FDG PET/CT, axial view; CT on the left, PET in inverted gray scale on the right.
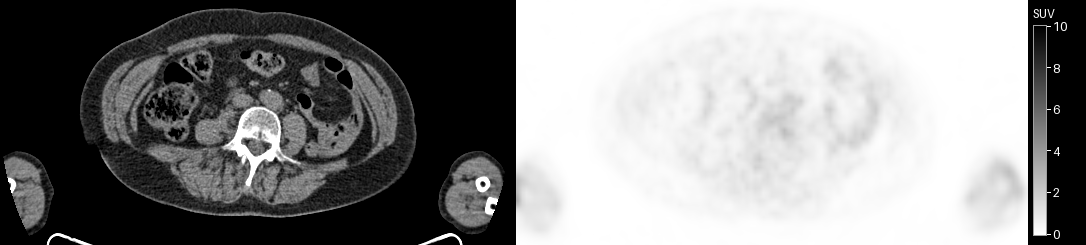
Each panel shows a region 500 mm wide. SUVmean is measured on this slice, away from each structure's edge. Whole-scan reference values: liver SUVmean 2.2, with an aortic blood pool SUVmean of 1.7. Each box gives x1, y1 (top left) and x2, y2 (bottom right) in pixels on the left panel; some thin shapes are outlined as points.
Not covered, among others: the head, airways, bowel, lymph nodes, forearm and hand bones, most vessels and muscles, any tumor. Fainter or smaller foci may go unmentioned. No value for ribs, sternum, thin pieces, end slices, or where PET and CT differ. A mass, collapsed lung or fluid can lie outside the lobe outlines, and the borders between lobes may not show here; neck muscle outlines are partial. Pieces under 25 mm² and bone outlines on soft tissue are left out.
Abdominal level.
| Structure | Location | Uptake |
|---|---|---|
| inferior vena cava | x1=232 y1=94 x2=251 y2=106 | - |
| left deep back muscles | x1=257 y1=164 x2=319 y2=202 | SUVmean 0.7 |
| right deep back muscles | x1=178 y1=155 x2=245 y2=200 | SUVmean 0.9 |
| left psoas | x1=283 y1=114 x2=305 y2=153 | SUVmean 0.8 |
| right psoas | x1=195 y1=109 x2=231 y2=143 | SUVmean 0.8 |
| vertebra | outline 251,107 265,107 276,115 280,126 277,146 284,157 296,162 280,160 276,156 271,160 264,157 257,163 248,185 251,161 245,154 224,146 234,139 241,115 | SUVmean 1.8 |